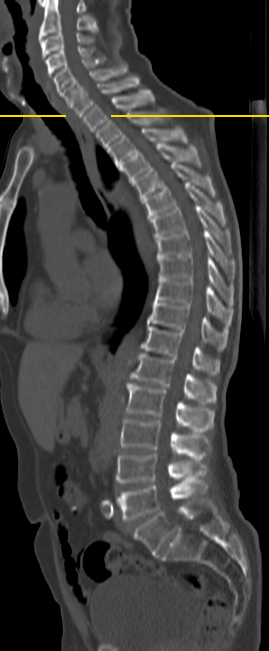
Sagittal CT along the spine; the yellow line, broken over the vertebra, marks the level of the next picture.
The slice is at T1.
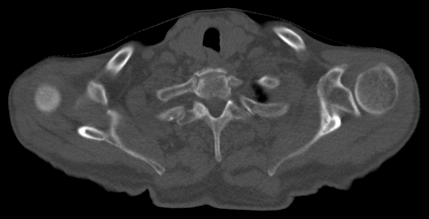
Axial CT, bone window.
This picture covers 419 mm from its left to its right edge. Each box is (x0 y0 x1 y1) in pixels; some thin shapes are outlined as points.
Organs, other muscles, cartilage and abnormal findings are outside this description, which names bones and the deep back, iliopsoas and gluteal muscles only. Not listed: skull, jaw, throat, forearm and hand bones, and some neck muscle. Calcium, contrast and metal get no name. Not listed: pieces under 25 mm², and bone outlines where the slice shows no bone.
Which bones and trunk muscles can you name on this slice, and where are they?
[{"structure": "part of C7", "location": "(194 67 226 75)"}, {"structure": "T1 vertebra", "location": "(196 76 230 98)"}, {"structure": "part of T2", "location": "outline 228,101 247,111 250,118 247,121 231,118 221,128 218,136 221,158 216,160 214,133 205,118 184,124 177,123 177,119 182,111 192,110 194,102 203,104 213,118 218,118"}, {"structure": "left 1st rib", "location": "(257 76 278 89)"}, {"structure": "left 2nd rib", "location": "(238 95 287 117)"}, {"structure": "right 1st rib", "location": "(157 77 195 100)"}, {"structure": "right 2nd rib", "location": "(158 105 185 120)"}, {"structure": "left clavicle", "location": "(272 26 304 51)"}, {"structure": "right clavicle", "location": "(106 44 134 73)"}, {"structure": "left humerus", "location": "(353 62 399 116)"}, {"structure": "right humerus", "location": "(33 79 63 117)"}, {"structure": "left scapula", "location": "outline 341,63 348,66 341,74 340,82 351,90 360,116 345,114 338,128 302,154 283,162 270,175 269,171 280,157 287,157 302,148 318,131 321,121 319,82"}, {"structure": "right scapula", "location": "outline 90,78 102,84 106,108 121,121 117,131 121,142 157,163 163,169 161,174 148,163 105,141 89,139 78,133 78,128 88,123 103,130 108,127 105,111 99,104 90,103 72,111 75,99"}, {"structure": "left deep back muscles", "location": "(222 121 253 155)"}, {"structure": "right deep back muscles", "location": "(179 122 210 158)"}]